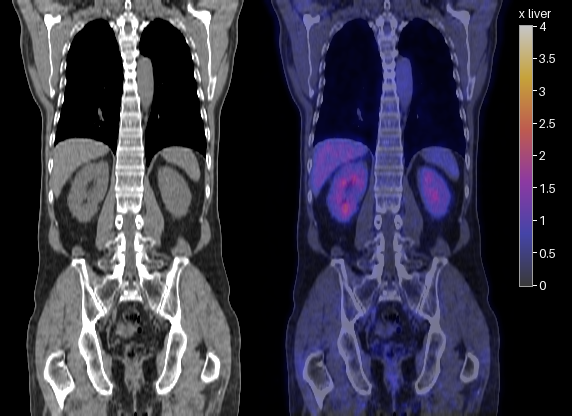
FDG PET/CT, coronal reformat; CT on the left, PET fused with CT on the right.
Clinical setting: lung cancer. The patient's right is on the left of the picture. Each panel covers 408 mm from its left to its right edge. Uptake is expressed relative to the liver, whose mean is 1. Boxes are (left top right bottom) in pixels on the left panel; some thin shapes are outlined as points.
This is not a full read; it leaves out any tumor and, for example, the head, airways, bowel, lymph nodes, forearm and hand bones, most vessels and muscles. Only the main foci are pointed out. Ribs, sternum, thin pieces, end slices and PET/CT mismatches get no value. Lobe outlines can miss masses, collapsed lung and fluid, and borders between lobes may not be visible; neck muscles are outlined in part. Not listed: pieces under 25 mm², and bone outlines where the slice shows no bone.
The plane lies in the back part of the trunk.
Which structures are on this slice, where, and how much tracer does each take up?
The left kidney is at (158 166 190 215), mean uptake 1.1 times the liver's. Right kidney, (68 160 107 221), mean uptake 1.2 times the liver's. The liver is at (52 141 108 196), mean uptake on this slice 1.1 times the whole liver's mean. The left lower lobe is at (146 63 205 165), mean uptake 0.2 times the liver's. The right lower lobe is at (56 56 122 152), mean uptake 0.3 times the liver's. Left upper lobe (140 22 192 74): mean uptake 0.2 times the liver's. Right upper lobe (66 22 118 83): mean uptake 0.2 times the liver's. Spleen (162 147 199 180): mean uptake 0.7 times the liver's. The aorta is at (137 56 153 105), mean uptake 0.7 times the liver's. The left deep back muscles are at (133 0 148 18), mean uptake 0.3 times the liver's. Right deep back muscles, (106 0 122 18), mean uptake 0.3 times the liver's. The left gluteus maximus is at (210 307 228 359), mean uptake 0.3 times the liver's. Right gluteus maximus, (38 313 48 352), mean uptake 0.3 times the liver's. Left gluteus medius, (181 266 214 346), mean uptake 0.3 times the liver's. Right gluteus medius (46 266 77 352): mean uptake 0.3 times the liver's. Left psoas, (145 185 162 237), mean uptake 0.3 times the liver's. The right psoas is at (97 185 113 246), mean uptake 0.3 times the liver's. The left hip bone is at (156 256 188 393), mean uptake 0.3 times the liver's. Right ilium, acetabulum and ischium, outline 73,260 83,260 88,284 103,313 94,322 94,331 100,350 102,368 107,381 111,385 111,393 99,393 96,390 90,381 84,357 81,356 78,346 83,327 82,288 77,269 72,265, mean uptake 0.4 times the liver's. Sacrum, (95 272 140 312) and (139 272 166 312), mean uptake 0.3 times the liver's. The left femur is at (202 353 219 384), mean uptake 0.1 times the liver's. The right femur is at (44 353 74 409), mean uptake 0.2 times the liver's. Left scapula, outline 188,3 190,3 192,9 209,9 210,74 214,78 214,90 211,99 209,99 207,93 209,83 207,31 203,22 199,18 195,18 192,12 189,12, mean uptake 0.3 times the liver's. Right scapula outline 45,13 50,13 51,16 60,16 60,21 57,21 50,28 49,40 52,66 50,87 54,91 52,96 49,83 51,66: mean uptake 0.4 times the liver's. The vertebrae (parts of 17 levels) are at (125 0 130 12) and (117 13 137 21) and (117 22 137 43) and (119 41 137 55) and (122 56 136 65) and (124 66 135 74) and (124 75 135 87) and (122 88 139 102) and (120 103 140 115) and (119 116 140 133) and (117 134 142 149) and (116 153 143 168) and (115 172 143 190) and (116 194 141 212) and (115 216 122 227) and (136 216 143 227) and (106 231 124 249) and (135 231 154 249) and (98 250 124 268) and (136 250 162 268), mean uptake 0.5 times the liver's. The right ribs are at (111 22 116 30) and (71 25 83 33) and (62 44 69 55) and (60 63 65 71) and (59 78 65 87) and (58 94 63 105) and (54 113 58 124) and (50 134 53 146) and (48 160 52 171) and (49 191 51 202). Left ribs: (140 19 148 27) and (171 22 184 30) and (186 38 194 46) and (192 53 198 65) and (194 72 200 80) and (197 91 203 99) and (201 109 206 121) and (205 128 209 140) and (206 153 210 168) and (206 188 209 196).